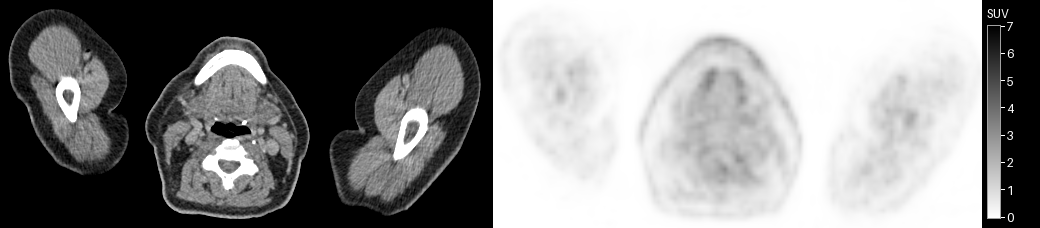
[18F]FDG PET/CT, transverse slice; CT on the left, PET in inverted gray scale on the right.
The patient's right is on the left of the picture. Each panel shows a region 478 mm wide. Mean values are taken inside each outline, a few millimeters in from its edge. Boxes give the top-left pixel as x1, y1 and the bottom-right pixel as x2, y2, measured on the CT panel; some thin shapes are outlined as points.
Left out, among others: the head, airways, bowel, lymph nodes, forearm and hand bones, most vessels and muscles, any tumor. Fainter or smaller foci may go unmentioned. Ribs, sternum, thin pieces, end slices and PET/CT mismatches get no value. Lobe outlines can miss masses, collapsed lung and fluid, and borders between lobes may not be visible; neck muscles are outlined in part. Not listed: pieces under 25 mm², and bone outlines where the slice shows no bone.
Level of the middle cervical spine.
Left humerus, x1=394 y1=106 x2=427 y2=158, mean SUV 1.4. The right humerus is at x1=56 y1=76 x2=79 y2=121, mean SUV 1.2. Cervical vertebrae (parts of two levels) x1=223 y1=140 x2=237 y2=145 and outline 218,146 231,152 240,146 244,149 245,159 251,160 257,170 238,174 231,181 233,185 225,188 223,178 216,171 203,167 208,155 214,157 217,154: mean SUV 2.0.